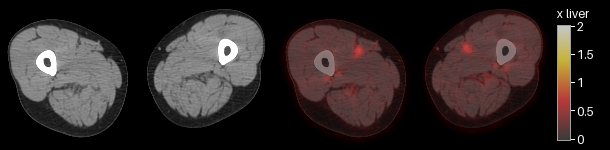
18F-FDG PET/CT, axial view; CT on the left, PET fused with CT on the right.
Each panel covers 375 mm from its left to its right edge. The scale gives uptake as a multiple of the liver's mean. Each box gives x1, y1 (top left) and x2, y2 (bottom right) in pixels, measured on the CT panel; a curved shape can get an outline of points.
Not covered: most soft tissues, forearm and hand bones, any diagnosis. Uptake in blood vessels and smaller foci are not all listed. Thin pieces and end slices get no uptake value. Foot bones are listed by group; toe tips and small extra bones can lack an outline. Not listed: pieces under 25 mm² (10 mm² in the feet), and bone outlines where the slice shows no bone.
Thigh level.
Left femur x1=218 y1=38 x2=237 y2=64: mean uptake 0.1 times the liver's. The right femur is at x1=36 y1=50 x2=56 y2=75, mean uptake 0.1 times the liver's.